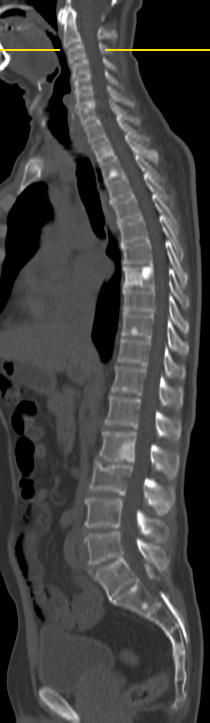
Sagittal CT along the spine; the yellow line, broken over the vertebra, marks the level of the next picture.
The line runs through the body of C3.
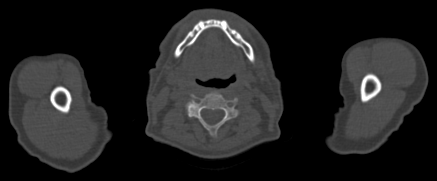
Axial CT, bone window.
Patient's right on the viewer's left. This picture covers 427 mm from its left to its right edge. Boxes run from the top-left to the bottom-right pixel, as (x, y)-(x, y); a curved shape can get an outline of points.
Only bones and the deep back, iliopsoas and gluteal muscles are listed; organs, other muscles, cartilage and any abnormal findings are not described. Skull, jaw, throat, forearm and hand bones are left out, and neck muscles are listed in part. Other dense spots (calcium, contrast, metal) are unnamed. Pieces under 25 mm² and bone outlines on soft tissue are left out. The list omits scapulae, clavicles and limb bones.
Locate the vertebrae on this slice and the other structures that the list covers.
C3 vertebra: (187, 94)-(237, 136)